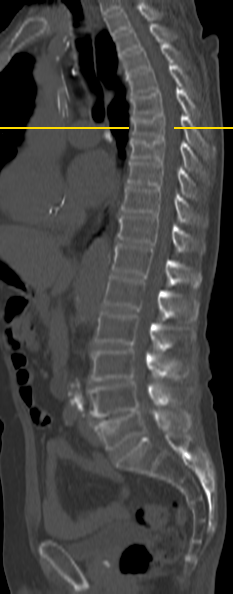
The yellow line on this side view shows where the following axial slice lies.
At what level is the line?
The slice is at T7.
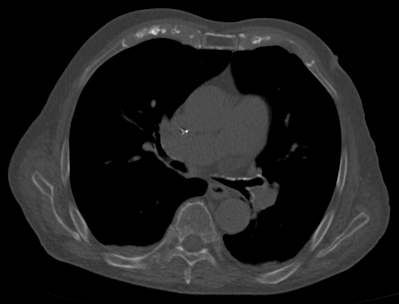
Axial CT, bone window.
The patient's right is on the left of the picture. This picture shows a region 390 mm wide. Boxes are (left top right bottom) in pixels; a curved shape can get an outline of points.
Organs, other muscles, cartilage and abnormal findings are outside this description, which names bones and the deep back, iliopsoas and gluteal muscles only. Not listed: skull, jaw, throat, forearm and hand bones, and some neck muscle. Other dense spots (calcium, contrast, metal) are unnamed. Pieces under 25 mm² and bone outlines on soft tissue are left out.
[{"structure": "part of T6", "location": "(185 267 190 282)"}, {"structure": "T7 vertebra", "location": "(176 202 215 242) and (157 247 218 267)"}, {"structure": "left 4th rib", "location": "(306 60 336 96)"}, {"structure": "left 5th rib", "location": "(337 151 345 193)"}, {"structure": "left 6th rib", "location": "(311 213 333 250)"}, {"structure": "left 7th rib", "location": "(256 263 299 282)"}, {"structure": "right 4th rib", "location": "(82 48 116 82)"}, {"structure": "right 5th rib", "location": "(62 140 68 185)"}, {"structure": "right 6th rib", "location": "(69 207 88 242)"}, {"structure": "right 7th rib", "location": "(106 254 156 267)"}, {"structure": "sternum", "location": "(200 32 238 48)"}, {"structure": "left scapula", "location": "outline 362,212 368,217 363,225 330,251 318,255"}, {"structure": "right scapula", "location": "outline 35,172 52,186 53,206 56,213 68,228 78,234 79,239 76,239 58,221 49,197 32,180"}, {"structure": "left deep back muscles", "location": "(194 263 230 284)"}, {"structure": "right deep back muscles", "location": "(152 259 184 279)"}]